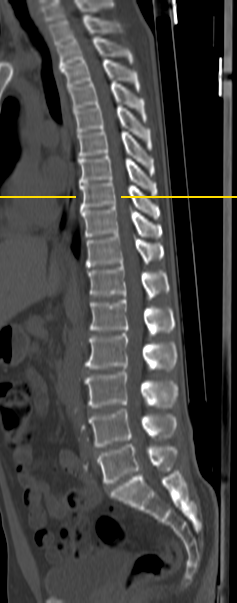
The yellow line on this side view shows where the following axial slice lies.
The line runs through the body of T9.
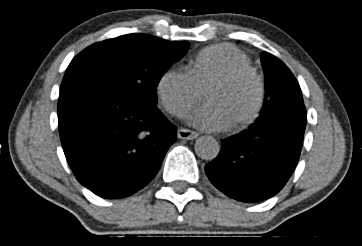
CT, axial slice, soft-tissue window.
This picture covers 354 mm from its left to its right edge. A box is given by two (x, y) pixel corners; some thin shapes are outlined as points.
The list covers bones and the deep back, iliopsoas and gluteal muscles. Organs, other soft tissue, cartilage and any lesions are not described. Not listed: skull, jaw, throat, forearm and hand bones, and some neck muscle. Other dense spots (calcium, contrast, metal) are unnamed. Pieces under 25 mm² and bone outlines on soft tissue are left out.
Labeled structures:
- T9 vertebra: (163, 147)-(198, 183) and (156, 190)-(202, 210)
- Left 4th rib: (241, 32)-(278, 54)
- Left 5th rib: (299, 76)-(308, 96)
- Left 6th rib: (309, 109)-(315, 124)
- Left 7th rib: (304, 132)-(311, 150)
- Left 8th rib: (293, 162)-(303, 182)
- Left 9th rib: (247, 199)-(275, 210)
- Right 4th rib: (104, 28)-(128, 38)
- Right 5th rib: (59, 52)-(72, 71)
- Right 6th rib: (52, 86)-(58, 99)
- Right 7th rib: (50, 112)-(57, 130)
- Right 8th rib: (58, 148)-(69, 173)
- Right 9th rib: (84, 189)-(111, 205)
- Sternum: (169, 26)-(200, 40)
- Left deep back muscles: (185, 203)-(238, 224)
- Right deep back muscles: (125, 202)-(174, 221)